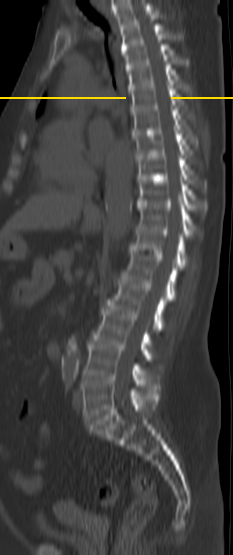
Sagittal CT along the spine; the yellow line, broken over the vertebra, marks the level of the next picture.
The line crosses the T6 vertebral body.
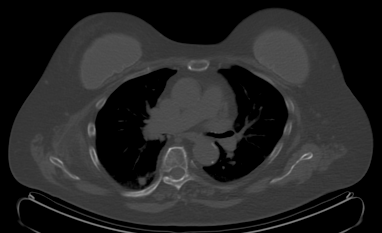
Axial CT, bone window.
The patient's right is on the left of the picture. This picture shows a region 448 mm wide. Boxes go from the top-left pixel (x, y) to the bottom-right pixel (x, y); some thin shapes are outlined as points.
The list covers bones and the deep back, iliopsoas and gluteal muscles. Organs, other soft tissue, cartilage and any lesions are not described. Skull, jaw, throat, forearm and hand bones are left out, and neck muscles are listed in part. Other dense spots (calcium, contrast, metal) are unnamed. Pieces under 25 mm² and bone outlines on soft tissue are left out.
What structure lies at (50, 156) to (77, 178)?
Right scapula.
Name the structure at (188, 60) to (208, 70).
Sternum.
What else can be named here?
Right ribs: (96, 98) to (105, 108) and (88, 123) to (94, 136) and (89, 147) to (98, 169) and outline (161, 175) (158, 184) (148, 194) (141, 196) (123, 195) (125, 192) (140, 191) (149, 187)
Left deep back muscles: (183, 184) to (210, 198)
T6 vertebra: (163, 147) to (198, 188)
Left ribs: (252, 69) to (273, 84) and (284, 93) to (293, 112) and (284, 119) to (291, 135) and (268, 139) to (284, 163)
Left scapula: (272, 152) to (312, 182)
Right deep back muscles: (153, 186) to (174, 200)